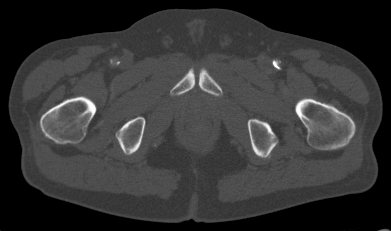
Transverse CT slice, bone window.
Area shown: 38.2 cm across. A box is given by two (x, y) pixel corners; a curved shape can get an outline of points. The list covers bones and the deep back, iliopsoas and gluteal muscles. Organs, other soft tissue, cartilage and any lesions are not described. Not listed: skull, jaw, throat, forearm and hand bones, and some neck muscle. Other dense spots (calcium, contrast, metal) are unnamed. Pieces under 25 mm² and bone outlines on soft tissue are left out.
Pelvis.
Left ischium: (248, 118)-(278, 158). Left pubic body at (198, 68)-(222, 98). Right ischium: (115, 116)-(145, 155). Right pubic bone at (169, 68)-(194, 97). Left femur: (294, 97)-(355, 149). Right femur at (39, 96)-(96, 144). The left gluteus maximus is at (220, 151)-(358, 201). Right gluteus maximus: (35, 147)-(174, 195). Left iliopsoas at (288, 70)-(313, 94). Right iliopsoas at (77, 73)-(102, 95).